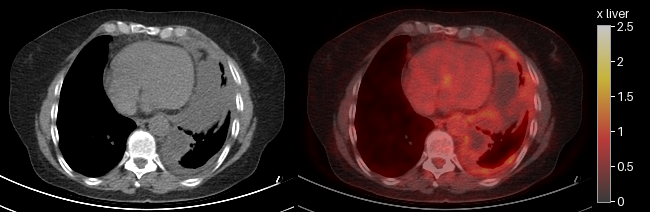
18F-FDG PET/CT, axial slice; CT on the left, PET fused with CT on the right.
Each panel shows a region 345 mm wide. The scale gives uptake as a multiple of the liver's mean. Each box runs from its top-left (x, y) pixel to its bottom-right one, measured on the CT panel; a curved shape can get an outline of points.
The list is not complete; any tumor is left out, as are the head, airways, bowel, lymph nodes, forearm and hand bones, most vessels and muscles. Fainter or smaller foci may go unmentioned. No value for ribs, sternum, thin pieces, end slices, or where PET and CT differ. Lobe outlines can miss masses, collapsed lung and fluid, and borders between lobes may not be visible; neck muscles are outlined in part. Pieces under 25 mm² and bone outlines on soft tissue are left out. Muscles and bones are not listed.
Thoracic level.
[{"structure": "left lower lobe", "location": "(179, 127) to (225, 167)", "uptake": "mean uptake 0.4 times the liver's"}, {"structure": "right lower lobe", "location": "(57, 89) to (135, 176)", "uptake": "mean uptake 0.3 times the liver's"}, {"structure": "right middle lobe", "location": "(60, 36) to (111, 103)", "uptake": "mean uptake 0.2 times the liver's"}, {"structure": "left upper lobe", "location": "(225, 118) to (229, 126) and (221, 77) to (225, 85)"}, {"structure": "myocardium", "location": "outline (174, 49) (185, 51) (193, 67) (189, 95) (177, 106) (170, 104) (183, 92) (188, 71) (182, 56) (171, 57) (145, 87) (143, 84) (145, 76) (157, 61)"}, {"structure": "left atrium", "location": "(142, 90) to (169, 109)", "uptake": "mean uptake 0.8 times the liver's"}, {"structure": "right atrium", "location": "(103, 67) to (141, 113)", "uptake": "mean uptake 0.8 times the liver's"}, {"structure": "left ventricle", "location": "(146, 56) to (187, 103)", "uptake": "mean uptake 0.8 times the liver's"}, {"structure": "right ventricle", "location": "(117, 41) to (175, 82)", "uptake": "mean uptake 0.7 times the liver's"}, {"structure": "aorta", "location": "(148, 114) to (169, 135)", "uptake": "mean uptake 0.9 times the liver's"}, {"structure": "inferior vena cava", "location": "(127, 107) to (135, 114)"}]